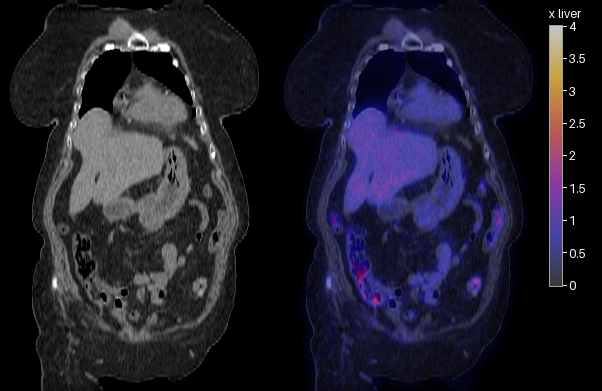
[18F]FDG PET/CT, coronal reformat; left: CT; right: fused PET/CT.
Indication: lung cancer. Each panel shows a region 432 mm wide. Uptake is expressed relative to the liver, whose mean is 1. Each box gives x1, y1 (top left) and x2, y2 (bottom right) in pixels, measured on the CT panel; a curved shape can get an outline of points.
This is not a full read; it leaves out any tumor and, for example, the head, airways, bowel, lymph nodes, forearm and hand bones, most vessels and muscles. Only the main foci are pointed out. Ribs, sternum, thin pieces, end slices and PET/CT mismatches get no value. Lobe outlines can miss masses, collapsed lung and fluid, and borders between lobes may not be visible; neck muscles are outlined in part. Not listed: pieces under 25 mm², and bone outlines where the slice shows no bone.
The plane lies in the front part of the trunk.
The liver is at x1=69 y1=106 x2=161 y2=212, here 1.0 times the whole liver's mean. Right middle lobe x1=79 y1=84 x2=117 y2=115: mean uptake 0.3 times the liver's. Left upper lobe, outline 144,50 146,53 155,53 156,56 157,53 167,53 170,56 171,65 178,69 185,81 185,87 189,91 191,102 184,99 180,93 171,90 164,80 159,80 158,77 155,77 154,74 149,74 148,71 142,71 136,65 133,56 135,53 143,53 and x1=192 y1=109 x2=194 y2=115, mean uptake 0.2 times the liver's. Right upper lobe x1=85 y1=50 x2=130 y2=87: mean uptake 0.2 times the liver's. The stomach is at x1=102 y1=147 x2=189 y2=221, mean uptake 0.6 times the liver's. Myocardium: x1=160 y1=97 x2=186 y2=124. Left ventricle at x1=169 y1=103 x2=181 y2=118. The right ventricle is at x1=125 y1=81 x2=172 y2=127, mean uptake 0.7 times the liver's. Right ilium at x1=53 y1=278 x2=55 y2=287. Sternum at x1=128 y1=31 x2=148 y2=49. Right ribs: x1=105 y1=44 x2=109 y2=49 and x1=91 y1=56 x2=95 y2=62 and x1=81 y1=72 x2=85 y2=77 and x1=77 y1=88 x2=81 y2=93 and x1=75 y1=103 x2=79 y2=112 and x1=70 y1=122 x2=75 y2=127 and x1=67 y1=138 x2=70 y2=146. The left ribs are at x1=173 y1=59 x2=177 y2=65 and x1=185 y1=78 x2=188 y2=83 and x1=192 y1=91 x2=194 y2=99 and x1=196 y1=106 x2=201 y2=118 and x1=200 y1=122 x2=205 y2=134 and x1=210 y1=144 x2=214 y2=159.
There is increased uptake outside the named organs at x1=100 y1=297 x2=102 y2=302 (peak uptake 2.1 times the liver's mean).